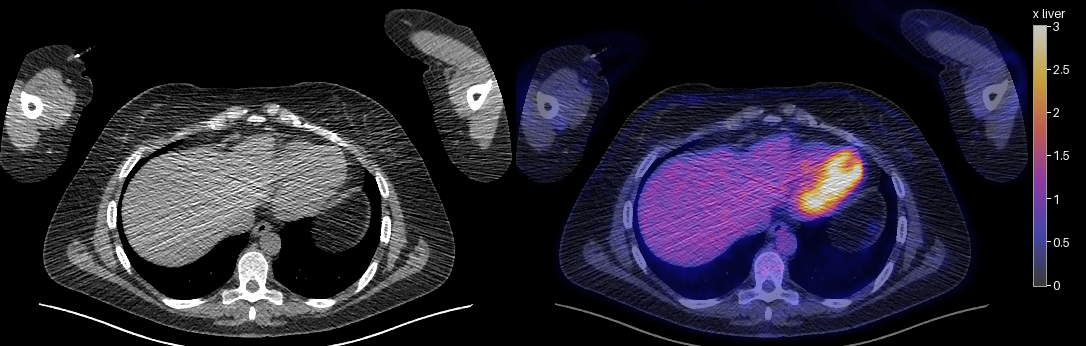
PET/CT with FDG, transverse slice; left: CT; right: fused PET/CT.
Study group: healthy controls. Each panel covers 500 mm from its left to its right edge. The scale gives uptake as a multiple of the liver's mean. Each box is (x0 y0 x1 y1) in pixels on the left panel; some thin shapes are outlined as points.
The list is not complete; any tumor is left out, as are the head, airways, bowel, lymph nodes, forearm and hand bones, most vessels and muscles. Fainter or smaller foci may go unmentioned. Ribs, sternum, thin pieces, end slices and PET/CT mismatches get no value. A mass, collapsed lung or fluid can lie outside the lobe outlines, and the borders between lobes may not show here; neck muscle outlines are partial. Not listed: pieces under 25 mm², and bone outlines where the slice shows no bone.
Lower chest and upper abdomen.
| Structure | Location | Uptake |
|---|---|---|
| liver | (124 137 271 262) | mean uptake on this slice 1.1 times the whole liver's mean |
| lower lobe of the left lung | (273 188 381 297) | about 0.3 x liver |
| lower lobe of the right lung | outline 138,168 122,200 123,228 138,254 161,265 183,265 205,254 222,238 248,234 246,244 235,258 231,276 220,287 192,299 175,299 150,285 130,264 118,231 118,209 124,183 | about 0.3 x liver |
| middle lobe of the right lung | (135 140 183 168) | - |
| upper lobe of the left lung | (365 175 377 188) | - |
| heart muscle | (274 150 345 219) | about 1.9 x liver |
| left ventricle | (306 158 337 192) | - |
| right ventricle | (274 141 322 180) | about 1.1 x liver |
| aorta | (261 234 281 256) | about 0.9 x liver |
| IVC | (222 209 254 233) | about 0.9 x liver |
| left paraspinal muscles | (257 301 302 320) | about 0.3 x liver |
| right paraspinal muscles | (204 301 247 320) | about 0.3 x liver |
| left humerus | (467 80 491 110) | about 0.2 x liver |
| right humerus | (21 92 42 118) | about 0.2 x liver |
| sternum | (250 116 261 120) | - |
| vertebrae (parts of two levels) | (223 252 282 303) and (249 307 254 317) | about 0.8 x liver |
| right ribs | (120 152 139 177) and (107 201 116 228) and (117 246 130 271) and (163 300 203 308) | - |
| left ribs | (329 133 347 145) and (377 173 388 197) and (381 216 390 242) and (355 263 376 291) and (306 300 334 306) | - |